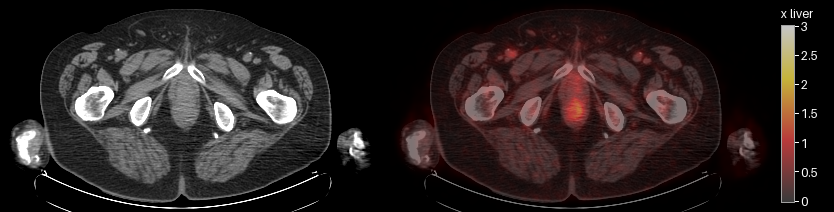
[18F]FDG PET/CT, axial view; CT on the left, PET fused with CT on the right.
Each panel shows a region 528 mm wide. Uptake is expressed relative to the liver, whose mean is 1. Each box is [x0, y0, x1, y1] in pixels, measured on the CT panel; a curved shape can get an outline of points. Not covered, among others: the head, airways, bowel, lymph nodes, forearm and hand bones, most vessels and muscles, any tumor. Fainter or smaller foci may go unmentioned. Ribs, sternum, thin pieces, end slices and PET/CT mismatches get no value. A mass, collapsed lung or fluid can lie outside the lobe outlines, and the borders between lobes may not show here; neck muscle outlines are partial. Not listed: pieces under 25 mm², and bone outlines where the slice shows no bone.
The slice passes through the pelvis.
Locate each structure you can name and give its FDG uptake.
Left gluteus maximus, [197, 130, 278, 180], mean uptake 0.2 times the liver's. Right gluteus maximus, [94, 128, 167, 180], mean uptake 0.2 times the liver's. Left iliopsoas: [261, 76, 272, 89]. The right iliopsoas is at [97, 70, 109, 83]. The left ischium is at [214, 102, 233, 130], mean uptake 0.4 times the liver's. Left pubic bone: [187, 64, 204, 83]. Right ischium, [131, 97, 150, 125], mean uptake 0.4 times the liver's. The right pubic bone is at [163, 63, 182, 79]. The left femur is at [257, 90, 296, 123], mean uptake 0.3 times the liver's. The right femur is at [75, 86, 113, 120], mean uptake 0.3 times the liver's.